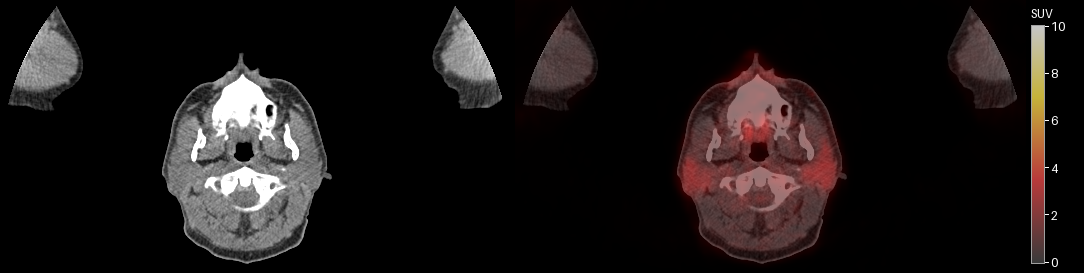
FDG PET/CT, axial view; left: CT; right: fused PET/CT.
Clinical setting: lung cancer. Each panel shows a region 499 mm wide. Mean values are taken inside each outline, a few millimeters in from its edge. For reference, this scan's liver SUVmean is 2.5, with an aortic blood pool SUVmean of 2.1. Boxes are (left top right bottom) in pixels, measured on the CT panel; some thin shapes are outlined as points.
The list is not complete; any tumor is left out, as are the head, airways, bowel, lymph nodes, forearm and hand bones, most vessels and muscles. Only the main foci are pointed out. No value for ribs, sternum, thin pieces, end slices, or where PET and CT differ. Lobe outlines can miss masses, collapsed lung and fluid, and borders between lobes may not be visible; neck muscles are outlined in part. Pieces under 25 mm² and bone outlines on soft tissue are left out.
Level of the upper cervical spine.
Cervical vertebrae (parts of two levels) outline 244,167 255,173 274,176 283,187 275,190 263,203 252,176 241,173 233,190 224,193 221,189 224,174 and (240 174 250 186) and (204 178 216 189) and (246 205 259 210): SUVmean about 1.6.